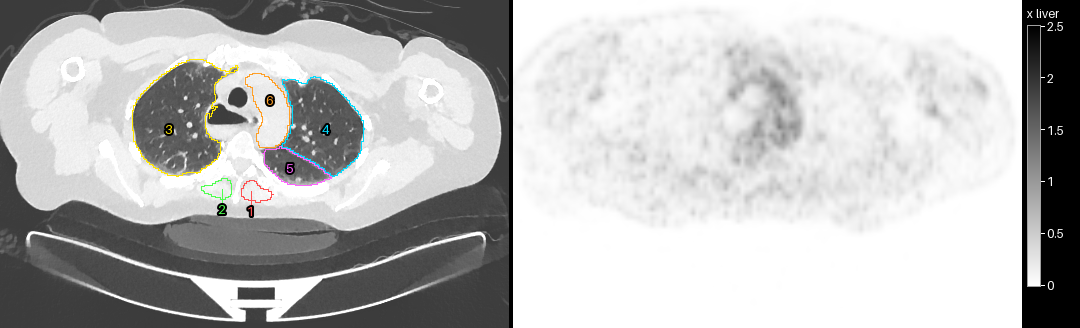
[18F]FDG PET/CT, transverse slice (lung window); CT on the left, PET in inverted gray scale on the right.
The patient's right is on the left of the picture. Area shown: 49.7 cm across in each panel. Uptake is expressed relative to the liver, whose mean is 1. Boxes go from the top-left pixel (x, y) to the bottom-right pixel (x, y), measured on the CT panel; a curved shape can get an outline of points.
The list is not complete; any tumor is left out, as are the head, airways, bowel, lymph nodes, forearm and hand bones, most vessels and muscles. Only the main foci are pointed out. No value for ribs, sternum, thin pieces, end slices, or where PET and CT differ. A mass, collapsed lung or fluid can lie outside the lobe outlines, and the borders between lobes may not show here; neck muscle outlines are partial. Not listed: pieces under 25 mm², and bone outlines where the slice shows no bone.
The slice passes through the chest.
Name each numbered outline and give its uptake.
1: left deep back muscles, mean uptake 0.4 times the liver's
2: right deep back muscles, mean uptake 0.3 times the liver's
3: right upper lobe, mean uptake 0.2 times the liver's
4: left upper lobe, mean uptake 0.2 times the liver's
5: left lower lobe, mean uptake 0.2 times the liver's
6: aorta, mean uptake 0.8 times the liver's
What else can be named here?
Right lower lobe: (179, 173) to (195, 176)
Left humerus: (419, 77) to (444, 102); mean uptake 0.3 times the liver's
Right humerus: (60, 56) to (85, 81); mean uptake 0.2 times the liver's
Left scapula: outline (379, 162) (386, 162) (389, 165) (386, 172) (371, 179) (357, 199) (346, 207) (336, 210) (339, 205) (343, 205) (358, 195) (367, 184) (373, 169)
Right scapula: outline (104, 142) (108, 142) (111, 146) (120, 178) (126, 187) (139, 197) (142, 205) (127, 193) (112, 163) (108, 159) (101, 158) (98, 148)
Sternum: (225, 45) to (282, 70)
Vertebrae (parts of two levels): (224, 133) to (257, 159) and outline (230, 156) (234, 156) (231, 160) (234, 176) (227, 175) (207, 184) (204, 181) (206, 177) (216, 169) (225, 166) (227, 157) and (242, 163) to (255, 176) and (255, 176) to (269, 188); mean uptake 0.7 times the liver's
Right ribs: (204, 49) to (220, 65) and (164, 57) to (185, 73) and (126, 101) to (134, 119) and (129, 143) to (141, 162) and outline (222, 152) (226, 155) (224, 161) (204, 180) (171, 187) (158, 179) (167, 175) (189, 177) (215, 162)
Left ribs: (286, 60) to (307, 83) and (323, 74) to (340, 90) and (361, 117) to (370, 130) and (355, 149) to (367, 168) and outline (258, 156) (263, 165) (285, 183) (295, 186) (324, 183) (327, 188) (311, 196) (276, 189) (256, 166)